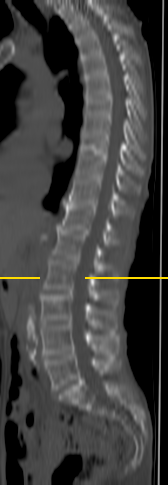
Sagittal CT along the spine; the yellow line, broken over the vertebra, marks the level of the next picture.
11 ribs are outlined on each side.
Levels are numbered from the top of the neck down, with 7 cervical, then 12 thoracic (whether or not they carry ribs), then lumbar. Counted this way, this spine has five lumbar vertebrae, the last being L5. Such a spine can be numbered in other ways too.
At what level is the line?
The slice is at L2.
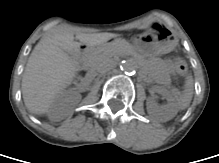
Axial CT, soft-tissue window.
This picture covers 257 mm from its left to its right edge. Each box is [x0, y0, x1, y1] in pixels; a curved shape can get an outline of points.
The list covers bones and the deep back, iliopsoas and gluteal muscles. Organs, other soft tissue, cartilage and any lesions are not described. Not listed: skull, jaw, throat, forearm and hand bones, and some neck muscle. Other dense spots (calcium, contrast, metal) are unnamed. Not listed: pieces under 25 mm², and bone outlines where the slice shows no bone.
[{"structure": "part of L1", "location": "[108, 131, 114, 138]"}, {"structure": "L2 vertebra", "location": "outline 118,75 130,79 134,91 131,109 147,121 135,117 126,120 122,114 112,118 106,111 97,115 90,109 77,110 99,102 106,82"}, {"structure": "left 8th rib", "location": "[184, 42, 188, 49]"}, {"structure": "left 9th rib", "location": "[191, 59, 196, 66]"}, {"structure": "left 10th rib", "location": "[195, 83, 200, 92]"}, {"structure": "left 11th rib", "location": "[182, 111, 189, 119]"}, {"structure": "right 8th rib", "location": "[24, 46, 29, 54]"}, {"structure": "right 9th rib", "location": "[18, 66, 22, 73]"}, {"structure": "right 10th rib", "location": "[16, 91, 19, 100]"}, {"structure": "right 11th rib", "location": "[31, 117, 39, 123]"}, {"structure": "left deep back muscles", "location": "[117, 121, 165, 147]"}, {"structure": "right deep back muscles", "location": "[58, 114, 106, 141]"}, {"structure": "left psoas", "location": "[135, 87, 143, 111]"}, {"structure": "right psoas", "location": "[87, 84, 98, 101]"}]